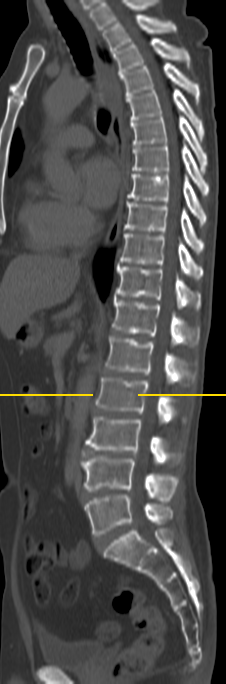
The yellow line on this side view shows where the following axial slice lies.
The line runs through the body of L2.
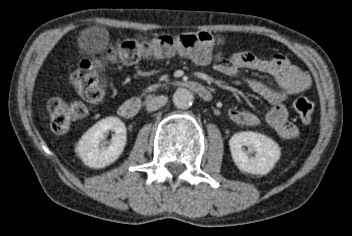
Axial CT, soft-tissue window.
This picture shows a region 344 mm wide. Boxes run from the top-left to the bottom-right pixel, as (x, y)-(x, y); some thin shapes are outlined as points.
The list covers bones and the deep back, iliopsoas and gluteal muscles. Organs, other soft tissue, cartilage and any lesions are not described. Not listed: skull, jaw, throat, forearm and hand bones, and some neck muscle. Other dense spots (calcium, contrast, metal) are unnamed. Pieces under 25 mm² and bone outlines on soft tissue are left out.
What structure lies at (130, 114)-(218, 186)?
L2 vertebra.
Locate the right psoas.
At (131, 127)-(149, 160).
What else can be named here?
Left psoas: (205, 125)-(221, 172)
Left deep back muscles: (178, 185)-(252, 215)
Right deep back muscles: (88, 174)-(167, 212)